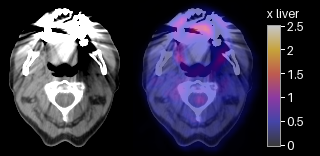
FDG PET/CT, transverse slice; CT on the left, PET fused with CT on the right.
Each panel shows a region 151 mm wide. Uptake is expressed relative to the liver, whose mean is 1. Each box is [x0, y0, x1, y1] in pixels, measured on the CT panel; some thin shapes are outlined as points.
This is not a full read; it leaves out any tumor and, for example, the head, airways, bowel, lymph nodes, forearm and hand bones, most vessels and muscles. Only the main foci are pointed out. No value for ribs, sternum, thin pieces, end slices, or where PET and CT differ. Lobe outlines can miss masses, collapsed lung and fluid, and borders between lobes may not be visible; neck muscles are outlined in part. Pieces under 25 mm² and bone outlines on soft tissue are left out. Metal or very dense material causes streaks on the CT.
Level of the upper cervical spine.
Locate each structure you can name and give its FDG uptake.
Cervical vertebra: outline 62,81 83,85 79,100 66,113 66,120 45,89 51,82